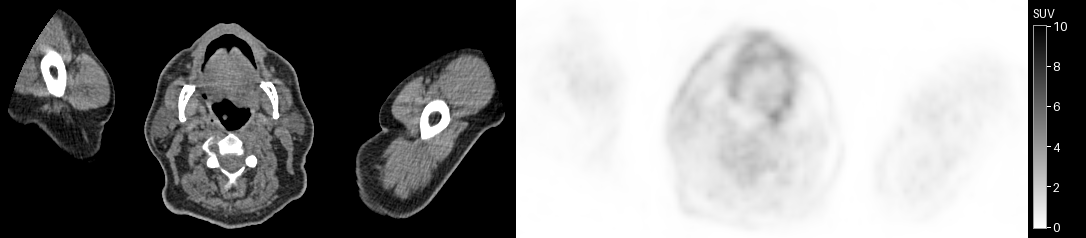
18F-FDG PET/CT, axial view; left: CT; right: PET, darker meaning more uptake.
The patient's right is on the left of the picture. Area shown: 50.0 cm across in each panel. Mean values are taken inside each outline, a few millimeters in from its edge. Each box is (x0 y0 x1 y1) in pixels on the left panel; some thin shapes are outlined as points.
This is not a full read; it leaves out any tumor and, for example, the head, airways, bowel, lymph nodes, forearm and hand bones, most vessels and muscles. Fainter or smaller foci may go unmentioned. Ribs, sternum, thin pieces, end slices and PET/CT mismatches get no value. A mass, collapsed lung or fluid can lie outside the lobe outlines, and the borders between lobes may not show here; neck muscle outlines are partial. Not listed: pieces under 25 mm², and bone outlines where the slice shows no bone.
Level of the upper cervical spine.
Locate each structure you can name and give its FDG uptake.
The left humerus is at (420 99 449 139), SUVmean 0.7. The right humerus is at (41 50 65 97), SUVmean 0.9. Cervical vertebrae (parts of two levels) (218 134 241 151) and (202 137 218 167) and (245 155 257 167) and (222 168 243 187): SUVmean 2.0.
A focus of increased uptake lies at the level of the upper neck, left of the midline, in front of the spine, at (251 88 277 127); peak SUV 4.3 in this picture. Increased uptake at the level of the upper neck, over 4 cm in front of the spine covers (213 34 277 98) (peak SUV 3.6 in this picture).